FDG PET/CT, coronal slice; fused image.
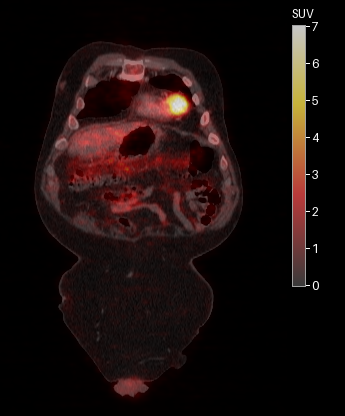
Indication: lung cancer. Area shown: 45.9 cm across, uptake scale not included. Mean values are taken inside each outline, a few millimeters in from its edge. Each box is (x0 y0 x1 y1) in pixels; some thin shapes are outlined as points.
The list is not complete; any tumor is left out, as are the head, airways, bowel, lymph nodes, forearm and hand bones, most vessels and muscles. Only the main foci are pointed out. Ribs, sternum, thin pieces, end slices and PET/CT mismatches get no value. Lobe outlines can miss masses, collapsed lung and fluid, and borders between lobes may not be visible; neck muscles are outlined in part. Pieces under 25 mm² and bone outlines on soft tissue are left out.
The plane lies in the front part of the trunk.
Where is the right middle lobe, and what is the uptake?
At (78 84 137 117); SUVmean 0.4.
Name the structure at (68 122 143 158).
Liver, SUVmean 1.6.
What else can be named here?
Sternum: (121 60 143 81)
Right ventricle: (139 94 171 119); SUVmean 1.8
Left ribs: (182 77 190 85) and (192 94 198 104) and (200 112 207 125) and (208 133 218 143) and (221 156 226 168)
Stomach: (113 126 161 162); SUVmean 0.8
Right upper lobe: (97 81 124 89)
Left upper lobe: (151 75 189 96)
Right ribs: (85 79 87 85) and (77 99 83 108) and (68 116 78 128) and (56 141 60 145)
Myocardium: (168 96 185 113); peak above SUV 7, the top of the scale